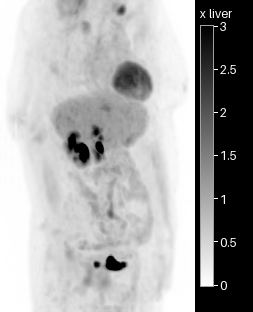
FDG PET of the trunk, maximum intensity projection, right anterior oblique view, rotated 60°, from the shoulders to the upper thighs; darker means more uptake.
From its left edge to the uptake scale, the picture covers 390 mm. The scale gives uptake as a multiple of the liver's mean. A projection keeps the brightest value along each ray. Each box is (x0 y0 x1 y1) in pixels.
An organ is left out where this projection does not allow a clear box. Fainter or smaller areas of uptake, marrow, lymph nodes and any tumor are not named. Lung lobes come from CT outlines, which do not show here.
Organs that stand out:
Heart: (90 56 153 102); peak uptake 2.6 times the liver's mean
Liver: (50 85 150 160); projected value about 1.1 x the liver's mean
Left kidney: (83 119 108 165); peak above 3 times the liver's mean, the top of the scale
Right kidney: (58 126 93 170); peak above 3 times the liver's mean, the top of the scale
Urinary bladder: (92 254 128 272); peak above 3 times the liver's mean, the top of the scale
There is a focus of increased uptake in the lower neck or upper chest, near the midline (peak uptake 2.3 times the liver's mean), at (117 4 126 15). Focal uptake at the level of the lower neck, 12 cm right of the midline, at (77 0 84 5): peak uptake 1.6 times the liver's mean.